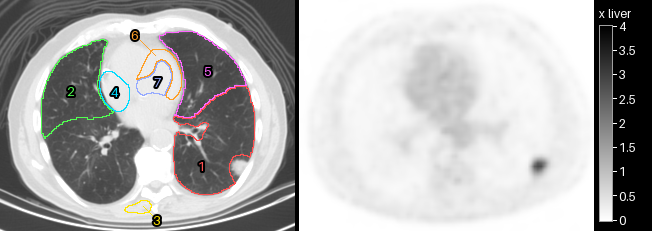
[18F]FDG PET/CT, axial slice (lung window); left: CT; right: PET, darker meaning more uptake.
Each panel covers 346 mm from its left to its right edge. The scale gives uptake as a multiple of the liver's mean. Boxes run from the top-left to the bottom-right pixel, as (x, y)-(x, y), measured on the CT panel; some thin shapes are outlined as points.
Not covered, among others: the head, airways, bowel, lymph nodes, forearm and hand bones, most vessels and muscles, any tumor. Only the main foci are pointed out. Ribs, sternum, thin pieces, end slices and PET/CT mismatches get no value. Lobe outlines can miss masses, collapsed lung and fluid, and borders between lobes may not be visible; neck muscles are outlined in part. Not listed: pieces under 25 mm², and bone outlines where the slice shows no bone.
Thoracic level.
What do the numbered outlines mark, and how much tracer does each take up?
1: left lower lobe, mean uptake 0.2 times the liver's
2: right middle lobe, mean uptake 0.1 times the liver's
3: right deep back muscles
4: right atrium, mean uptake 0.8 times the liver's
5: left upper lobe, mean uptake 0.1 times the liver's
6: myocardium, mean uptake 0.8 times the liver's
7: left ventricle, mean uptake 0.8 times the liver's
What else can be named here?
Right lower lobe: (44, 112)-(144, 203); mean uptake 0.2 times the liver's
Left atrium: (125, 93)-(168, 128); mean uptake 0.8 times the liver's
Right ventricle: (111, 43)-(150, 83); mean uptake 0.8 times the liver's
Aorta: (150, 129)-(173, 148); mean uptake 0.9 times the liver's
Left deep back muscles: (160, 199)-(196, 212); mean uptake 0.3 times the liver's
Right scapula: (32, 160)-(41, 168)
Sternum: (128, 22)-(155, 34)
Vertebrae (parts of two levels): (138, 152)-(169, 184) and (141, 189)-(171, 202) and (152, 205)-(156, 212)
Right ribs: (67, 40)-(80, 50) and (36, 70)-(47, 99) and (33, 112)-(40, 131) and (40, 143)-(49, 162) and (56, 177)-(85, 205) and (121, 180)-(141, 203)
Left ribs: (198, 29)-(225, 48) and (240, 63)-(252, 82) and (251, 91)-(259, 109) and (256, 121)-(261, 141) and (225, 163)-(251, 196) and (170, 177)-(179, 192)
A focus of increased uptake lies in the left lung field, in or next to the left lower lobe, at (233, 159)-(247, 173); peak uptake 2.8 times the liver's mean.